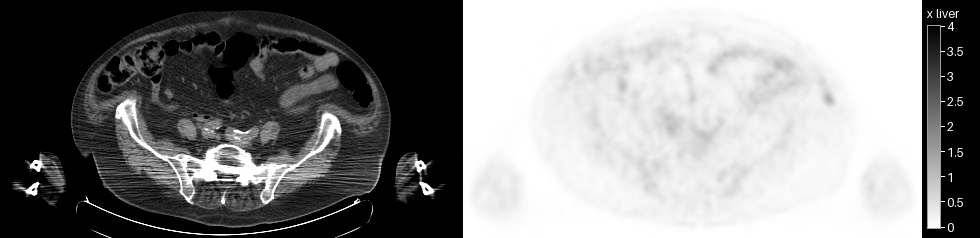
18F-FDG PET/CT, axial view; left: CT; right: PET, darker meaning more uptake.
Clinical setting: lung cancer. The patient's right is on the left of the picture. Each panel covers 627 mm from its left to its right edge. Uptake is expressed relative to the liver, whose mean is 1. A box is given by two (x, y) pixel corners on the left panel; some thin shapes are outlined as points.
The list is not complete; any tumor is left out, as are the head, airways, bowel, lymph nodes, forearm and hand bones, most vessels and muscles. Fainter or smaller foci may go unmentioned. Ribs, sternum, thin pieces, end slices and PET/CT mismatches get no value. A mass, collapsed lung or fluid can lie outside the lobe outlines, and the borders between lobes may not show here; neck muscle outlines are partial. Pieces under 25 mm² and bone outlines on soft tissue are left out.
Pelvic level.
Outlined structures:
- Left iliac artery: (227, 127)-(258, 139)
- Right iliac artery: (202, 120)-(219, 130)
- Left iliac vein: (227, 133)-(251, 147)
- Right common iliac vein: (202, 130)-(209, 138)
- Left paraspinal muscles: (228, 190)-(257, 210); about 0.3 x liver
- Right paraspinal muscles: (196, 184)-(219, 208); about 0.3 x liver
- Right gluteus maximus: (163, 192)-(176, 199)
- Left gluteus medius: outline (334, 138) (338, 146) (328, 169) (298, 190) (287, 195) (278, 195) (277, 188) (287, 175) (319, 155); about 0.2 x liver
- Right gluteus medius: outline (118, 126) (123, 128) (128, 138) (140, 151) (173, 172) (177, 179) (176, 186) (166, 186) (129, 166) (118, 145) (116, 137); about 0.3 x liver
- Left iliacus muscle: outline (317, 124) (319, 125) (317, 140) (308, 152) (295, 161) (279, 162) (275, 159) (275, 156) (281, 152) (295, 152); about 0.3 x liver
- Left psoas muscle: (259, 122)-(279, 141); about 0.4 x liver
- Right iliacus muscle: outline (140, 120) (156, 140) (173, 143) (181, 150) (176, 153) (165, 153) (152, 146) (142, 135); about 0.3 x liver
- Right psoas muscle: (178, 120)-(196, 138); about 0.4 x liver
- Left iliac bone: outline (325, 113) (337, 119) (340, 132) (335, 132) (322, 150) (287, 171) (274, 188) (273, 197) (263, 203) (260, 196) (273, 166) (295, 164) (316, 146) (322, 116); about 0.5 x liver
- Right iliac bone: outline (129, 98) (134, 100) (138, 129) (145, 142) (164, 155) (173, 157) (182, 154) (184, 156) (183, 164) (187, 174) (192, 177) (191, 183) (194, 189) (191, 202) (187, 201) (180, 192) (180, 182) (173, 167) (136, 141) (125, 123) (116, 117) (117, 107); about 0.5 x liver
- Sacrum: (184, 151)-(272, 184); about 0.4 x liver
- Vertebra: (211, 145)-(249, 159); about 0.6 x liver